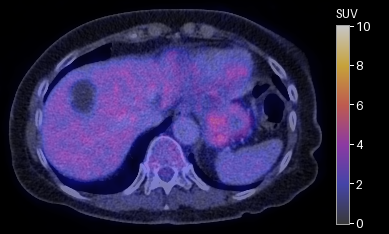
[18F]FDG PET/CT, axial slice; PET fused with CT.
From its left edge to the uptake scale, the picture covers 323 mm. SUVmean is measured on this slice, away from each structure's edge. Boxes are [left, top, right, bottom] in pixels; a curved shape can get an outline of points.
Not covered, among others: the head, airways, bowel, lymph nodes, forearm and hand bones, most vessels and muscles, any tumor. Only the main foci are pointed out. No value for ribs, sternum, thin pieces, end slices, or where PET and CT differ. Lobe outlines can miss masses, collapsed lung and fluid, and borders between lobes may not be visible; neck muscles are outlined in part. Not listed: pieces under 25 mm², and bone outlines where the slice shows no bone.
Lower chest and upper abdomen.
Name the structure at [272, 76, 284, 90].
Left upper lobe.
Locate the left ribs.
At [269, 59, 285, 78] and [288, 85, 296, 101] and [289, 111, 294, 130] and [279, 151, 290, 172] and [186, 165, 208, 189] and [232, 190, 254, 198].
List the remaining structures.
Right middle lobe: outline 103,45 108,45 107,57 72,67 54,83 61,71 72,62
Vertebra: [145, 136, 191, 194]; SUVmean 2.5
Left deep back muscles: [171, 188, 221, 207]; SUVmean 1.0
Right ribs: [55, 55, 73, 69] and [38, 82, 47, 97] and [35, 111, 40, 127] and [37, 150, 47, 167] and [124, 165, 145, 193] and [61, 187, 90, 200]
Right lower lobe: outline 166,119 170,119 170,123 150,138 144,157 137,165 136,175 121,191 107,194 83,191 61,180 60,176 74,182 110,179 125,166 140,138; SUVmean 0.9
Myocardium: [217, 50, 254, 86]
Liver: [41, 56, 184, 178]; SUVmean 2.9
Stomach: [202, 104, 248, 146]; SUVmean 3.3
Inferior vena cava: [134, 108, 162, 130]; SUVmean 2.2
Left lower lobe: [189, 155, 230, 187] and [235, 184, 256, 189]
Left ventricle: [235, 58, 245, 67]
Spleen: [214, 139, 282, 184]; SUVmean 2.0
Aorta: [174, 118, 199, 144]; SUVmean 2.0
Right ventricle: [185, 48, 230, 81]; SUVmean 1.8
Right deep back muscles: [118, 192, 162, 209]; SUVmean 1.3